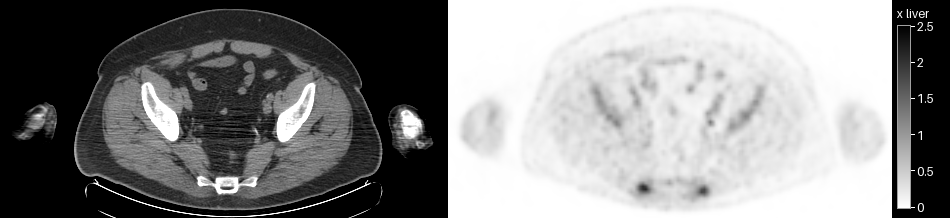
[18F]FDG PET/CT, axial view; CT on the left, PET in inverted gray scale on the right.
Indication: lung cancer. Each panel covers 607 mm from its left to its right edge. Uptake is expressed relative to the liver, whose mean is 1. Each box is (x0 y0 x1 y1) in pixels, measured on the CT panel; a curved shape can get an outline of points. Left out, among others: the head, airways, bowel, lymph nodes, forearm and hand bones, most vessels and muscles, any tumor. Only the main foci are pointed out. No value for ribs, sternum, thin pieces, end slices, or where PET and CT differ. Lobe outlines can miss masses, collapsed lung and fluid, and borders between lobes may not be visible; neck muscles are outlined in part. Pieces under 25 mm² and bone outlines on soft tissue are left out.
Pelvis.
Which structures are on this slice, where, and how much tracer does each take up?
The left iliac artery is at (266 93 272 100). The right iliac artery is at (181 87 188 96). The left iliac vein is at (263 102 271 113). The right iliac vein is at (184 97 192 110). Left gluteus maximus (256 142 346 194): mean uptake 0.3 times the liver's. Right gluteus maximus (107 134 196 193): mean uptake 0.3 times the liver's. Left gluteus medius (291 89 348 150): mean uptake 0.3 times the liver's. Right gluteus medius, (105 86 143 140) and (155 143 163 148), mean uptake 0.4 times the liver's. Left gluteus minimus outline 321,85 331,88 330,96 319,118 306,132 301,133 302,126 313,110 316,92: mean uptake 0.3 times the liver's. Right gluteus minimus outline 130,81 136,84 141,106 159,135 146,128 133,112 127,93 127,85: mean uptake 0.4 times the liver's. Left iliopsoas, (271 72 312 111), mean uptake 0.3 times the liver's. Right iliopsoas, (141 71 182 111), mean uptake 0.3 times the liver's. Left ilium (277 83 314 141): mean uptake 0.8 times the liver's. Right ilium (141 83 178 140): mean uptake 0.8 times the liver's. Sacrum (197 176 256 193): mean uptake 0.5 times the liver's.